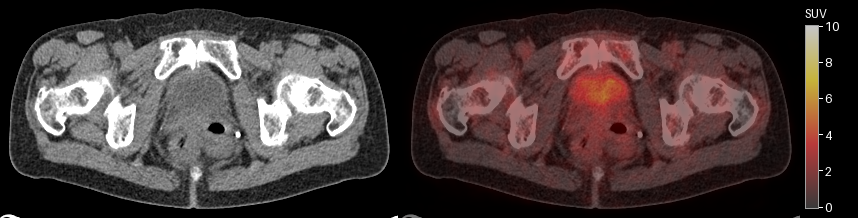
PET/CT with FDG, axial view; left: CT; right: fused PET/CT.
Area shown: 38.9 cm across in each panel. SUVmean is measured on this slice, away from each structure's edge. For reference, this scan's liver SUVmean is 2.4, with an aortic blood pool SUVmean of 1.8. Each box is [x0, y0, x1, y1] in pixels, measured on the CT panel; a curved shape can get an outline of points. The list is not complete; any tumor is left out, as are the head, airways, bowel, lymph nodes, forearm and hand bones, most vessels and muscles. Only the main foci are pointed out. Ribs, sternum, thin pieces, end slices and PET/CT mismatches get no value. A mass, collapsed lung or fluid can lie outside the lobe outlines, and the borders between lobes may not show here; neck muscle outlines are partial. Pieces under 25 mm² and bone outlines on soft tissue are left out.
The slice passes through the pelvis.
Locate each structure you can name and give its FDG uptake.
[{"structure": "urinary bladder", "location": "[168, 67, 227, 104]", "uptake": "peak SUV 5.3 in this picture"}, {"structure": "left femoral artery", "location": "[273, 41, 281, 52]"}, {"structure": "right femoral artery", "location": "[114, 42, 123, 50]"}, {"structure": "left femoral vein", "location": "[261, 44, 270, 55]"}, {"structure": "right femoral vein", "location": "[122, 45, 129, 50]"}, {"structure": "left gluteus maximus", "location": "outline 348,134 354,136 355,147 343,160 313,164 275,180 235,189 214,189 211,183 219,171 258,164 281,153 335,141", "uptake": "SUVmean about 0.8"}, {"structure": "right gluteus maximus", "location": "outline 41,138 84,145 121,161 158,168 172,176 172,187 145,186 92,167 51,160 39,146", "uptake": "SUVmean about 0.7"}, {"structure": "left iliopsoas", "location": "[284, 44, 323, 77]", "uptake": "SUVmean about 1.0"}, {"structure": "right iliopsoas", "location": "[79, 45, 109, 70]", "uptake": "SUVmean about 0.8"}, {"structure": "left ischium", "location": "[258, 98, 290, 146]", "uptake": "SUVmean about 1.4"}, {"structure": "left pubic bone", "location": "[198, 39, 240, 80]", "uptake": "SUVmean about 1.9"}, {"structure": "right pubic bone", "location": "[154, 38, 195, 80]", "uptake": "SUVmean about 1.8"}, {"structure": "right ischium", "location": "[107, 104, 135, 149]", "uptake": "SUVmean about 1.3"}, {"structure": "coccyx or lowest sacrum", "location": "[191, 168, 200, 180]"}, {"structure": "left femur", "location": "[276, 73, 356, 135]", "uptake": "SUVmean about 1.0"}, {"structure": "right femur", "location": "[35, 75, 111, 134]", "uptake": "SUVmean about 1.0"}]